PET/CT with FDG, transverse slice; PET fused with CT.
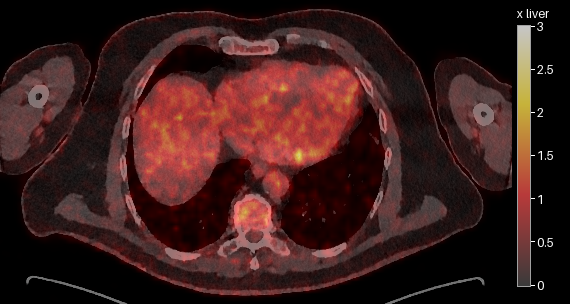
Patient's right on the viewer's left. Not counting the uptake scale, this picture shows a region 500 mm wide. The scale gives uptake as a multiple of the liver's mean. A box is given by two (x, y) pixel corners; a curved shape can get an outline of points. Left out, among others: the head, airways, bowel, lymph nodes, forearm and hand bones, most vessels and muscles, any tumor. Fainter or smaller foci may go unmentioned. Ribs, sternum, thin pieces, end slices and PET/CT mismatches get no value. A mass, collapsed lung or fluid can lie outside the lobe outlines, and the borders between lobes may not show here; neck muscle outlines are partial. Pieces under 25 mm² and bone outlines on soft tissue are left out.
Lower chest and upper abdomen.
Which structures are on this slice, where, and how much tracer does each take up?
Outlined structures:
- Liver: (132, 73)-(220, 206)
- Lower lobe of the left lung: (282, 147)-(384, 247)
- Lower lobe of the right lung: outline (129, 135) (135, 180) (153, 204) (166, 210) (182, 208) (194, 201) (221, 165) (232, 161) (248, 162) (243, 181) (229, 199) (225, 227) (214, 241) (197, 249) (178, 250) (167, 246) (150, 232) (130, 195) (126, 164)
- Middle lobe of the right lung: outline (179, 45) (209, 48) (217, 61) (205, 69) (172, 67) (156, 78) (141, 98) (159, 62)
- Upper lobe of the left lung: (351, 107)-(384, 153)
- Heart muscle: outline (324, 66) (347, 69) (356, 79) (356, 110) (328, 153) (314, 161) (300, 162) (294, 156) (316, 148) (345, 111) (349, 99) (348, 80) (337, 73) (318, 76) (271, 125) (269, 114) (295, 80); about 0.9 x liver
- Left atrium: (257, 129)-(291, 159); about 1.0 x liver
- Right atrium: (215, 83)-(265, 148); about 1.0 x liver
- Left ventricle: (272, 74)-(348, 155); about 1.0 x liver
- Right ventricle: (240, 59)-(320, 116); about 1.0 x liver
- Aorta: (262, 171)-(287, 196); about 1.0 x liver
- IVC: (235, 145)-(252, 153)
- Left paraspinal muscles: (260, 251)-(308, 272); about 0.3 x liver
- Right paraspinal muscles: (203, 251)-(248, 273); about 0.4 x liver
- Left humerus: (474, 102)-(495, 124); about 0.1 x liver
- Right humerus: (27, 84)-(48, 107); about 0.1 x liver
- Sternum: (232, 38)-(270, 54)
- Vertebrae (parts of two levels): (218, 194)-(289, 256) and (250, 259)-(258, 269); about 1.0 x liver
- Right ribs: (134, 66)-(153, 99) and (123, 117)-(130, 139) and (120, 157)-(126, 181) and (126, 197)-(140, 225) and (167, 248)-(201, 259)
- Left ribs: (355, 68)-(373, 98) and (380, 111)-(385, 133) and (385, 148)-(390, 170) and (369, 192)-(382, 219) and (310, 243)-(344, 256)